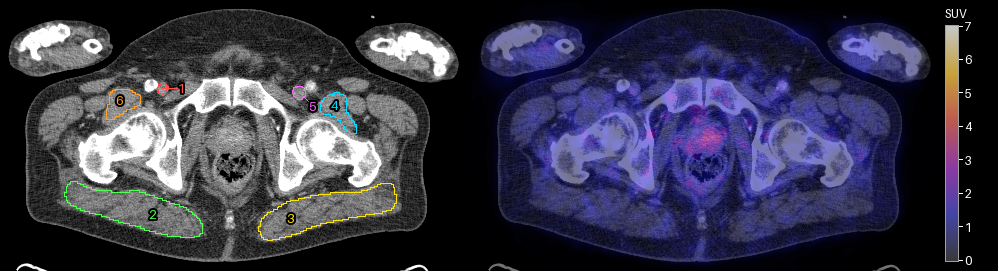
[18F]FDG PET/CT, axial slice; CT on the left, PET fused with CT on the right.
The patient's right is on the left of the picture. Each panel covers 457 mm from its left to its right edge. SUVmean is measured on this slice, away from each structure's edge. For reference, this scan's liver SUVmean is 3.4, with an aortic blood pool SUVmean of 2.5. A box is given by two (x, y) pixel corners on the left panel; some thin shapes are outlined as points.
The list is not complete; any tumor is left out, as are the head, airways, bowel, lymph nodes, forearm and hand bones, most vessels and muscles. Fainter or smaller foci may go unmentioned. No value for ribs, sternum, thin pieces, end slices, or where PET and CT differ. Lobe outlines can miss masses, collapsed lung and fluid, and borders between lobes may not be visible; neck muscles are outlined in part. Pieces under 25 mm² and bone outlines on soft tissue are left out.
The slice passes through the pelvis.
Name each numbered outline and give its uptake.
1: right femoral vein
2: right gluteus maximus, SUVmean 0.8
3: left gluteus maximus, SUVmean 0.7
4: left iliopsoas, SUVmean 1.1
5: left femoral vein
6: right iliopsoas, SUVmean 1.1
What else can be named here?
Left femoral artery: (306, 81)-(316, 91)
Right femoral artery: (146, 80)-(156, 89)
Left acetabulum, ischium and pubic bone: outline (240, 78) (259, 81) (266, 93) (283, 107) (289, 117) (286, 139) (297, 144) (313, 160) (313, 168) (303, 175) (299, 185) (288, 191) (278, 186) (280, 143) (286, 118) (277, 108) (260, 114) (246, 106) (235, 105) (233, 84); SUVmean 1.3
Right acetabulum, ischium and pubic bone: outline (215, 78) (228, 80) (228, 103) (221, 103) (205, 113) (187, 103) (177, 112) (177, 129) (182, 140) (182, 188) (170, 188) (146, 163) (175, 134) (166, 112) (189, 97) (203, 80); SUVmean 1.4
Coccyx or lowest sacrum: (226, 215)-(232, 226)
Left femur: (296, 118)-(381, 186); SUVmean 0.8
Right femur: (78, 111)-(166, 183); SUVmean 1.0